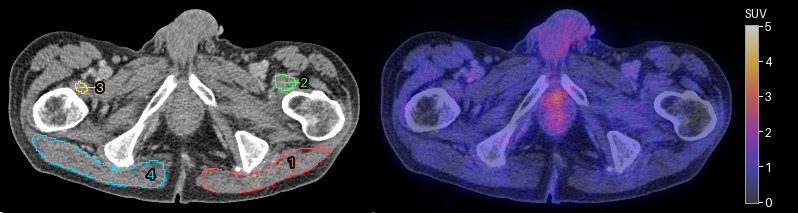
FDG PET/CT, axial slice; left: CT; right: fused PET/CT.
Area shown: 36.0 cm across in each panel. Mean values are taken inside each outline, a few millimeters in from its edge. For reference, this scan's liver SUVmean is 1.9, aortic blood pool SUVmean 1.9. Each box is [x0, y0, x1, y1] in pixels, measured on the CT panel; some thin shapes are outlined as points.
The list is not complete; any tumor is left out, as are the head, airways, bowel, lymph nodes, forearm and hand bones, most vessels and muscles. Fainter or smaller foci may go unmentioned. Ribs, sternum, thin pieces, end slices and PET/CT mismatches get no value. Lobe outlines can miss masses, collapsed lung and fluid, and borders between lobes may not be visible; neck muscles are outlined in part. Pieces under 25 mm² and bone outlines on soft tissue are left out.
Pelvis.
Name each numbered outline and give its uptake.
1: left gluteus maximus, SUVmean 0.7
2: left iliopsoas, SUVmean 1.1
3: right iliopsoas
4: right gluteus maximus, SUVmean 0.8
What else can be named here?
Left ischium: [235, 131, 268, 171]; SUVmean 0.9
Left pubic bone: [189, 72, 217, 110]; SUVmean 1.1
Right inferior pubic (ischiopubic) ramus and ischium: outline 169,75 174,75 175,87 144,120 132,146 131,164 116,165 105,154 105,145 138,122; SUVmean 0.9
Left femur: [281, 91, 344, 140]; SUVmean 0.5
Right femur: [32, 88, 87, 132]; SUVmean 0.6